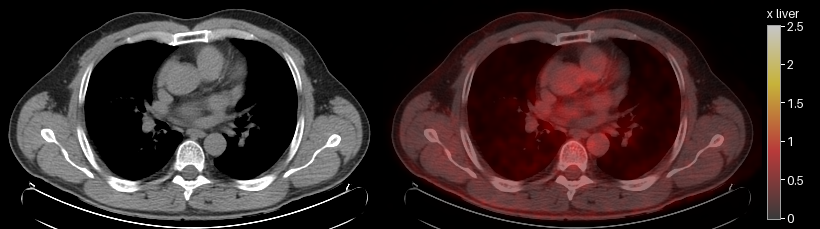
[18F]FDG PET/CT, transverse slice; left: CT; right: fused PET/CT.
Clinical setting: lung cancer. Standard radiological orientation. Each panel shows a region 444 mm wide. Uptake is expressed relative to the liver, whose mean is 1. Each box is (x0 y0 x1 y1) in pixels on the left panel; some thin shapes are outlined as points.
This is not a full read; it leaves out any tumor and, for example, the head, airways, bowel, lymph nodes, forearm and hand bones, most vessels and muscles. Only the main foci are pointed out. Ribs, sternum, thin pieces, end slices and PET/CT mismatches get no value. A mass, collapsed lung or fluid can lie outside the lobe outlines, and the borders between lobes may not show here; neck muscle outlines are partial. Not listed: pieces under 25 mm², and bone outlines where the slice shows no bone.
The slice passes through the chest.
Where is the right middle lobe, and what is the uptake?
At (85 52 162 126); mean uptake 0.2 times the liver's.
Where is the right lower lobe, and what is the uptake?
At (87 117 182 180); mean uptake 0.4 times the liver's.
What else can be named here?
Right atrium: (159 68 166 82)
Left scapula: outline 332,135 339,136 339,142 336,145 322,148 306,166 284,176 289,170 302,167 308,163
Sternum: (172 30 209 44)
Right deep back muscles: (150 185 183 206); mean uptake 0.3 times the liver's
Left lower lobe: (215 117 294 179); mean uptake 0.3 times the liver's
Left upper lobe: (233 39 297 125); mean uptake 0.2 times the liver's
Junction of the right ventricular outflow tract and the main pulmonary artery: (192 47 223 80); mean uptake 0.4 times the liver's
Left ribs: (285 54 300 89) and (289 121 303 160) and (237 177 271 190)
Vertebrae (parts of two levels): (176 141 203 170) and (173 177 208 189) and (184 190 191 198); mean uptake 0.6 times the liver's
Aorta: (166 67 198 94) and (203 132 226 156); mean uptake 0.6 times the liver's
Right ribs: (79 67 90 102) and outline 78,129 83,133 97,168 93,166 82,148 and (111 178 137 191)
Right upper lobe: (113 42 175 61)
Right scapula: outline 43,129 51,130 68,158 77,166 88,170 92,176 68,161 61,148 57,147 55,142 47,141 42,136 41,131
Left deep back muscles: (193 186 229 205); mean uptake 0.2 times the liver's